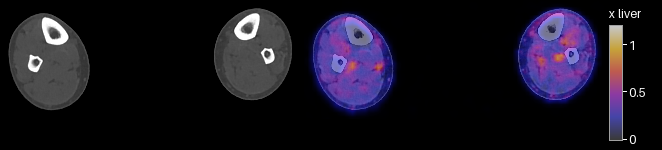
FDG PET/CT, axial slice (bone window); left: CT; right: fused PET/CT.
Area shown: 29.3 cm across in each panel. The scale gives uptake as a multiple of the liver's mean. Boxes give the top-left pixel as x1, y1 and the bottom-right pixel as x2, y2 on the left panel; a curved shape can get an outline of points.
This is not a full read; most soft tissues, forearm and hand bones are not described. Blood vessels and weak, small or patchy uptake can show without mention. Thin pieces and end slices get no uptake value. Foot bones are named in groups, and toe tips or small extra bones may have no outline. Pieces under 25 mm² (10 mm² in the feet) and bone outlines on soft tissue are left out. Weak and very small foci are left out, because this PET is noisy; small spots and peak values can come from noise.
The slice passes through the lower legs.
Structures:
- Left fibula: x1=262 y1=48 x2=275 y2=64
- Right fibula: x1=27 y1=54 x2=41 y2=72
- Left tibia: x1=234 y1=11 x2=261 y2=41; mean uptake 0.1 times the liver's
- Right tibia: x1=41 y1=16 x2=67 y2=46; mean uptake 0.1 times the liver's